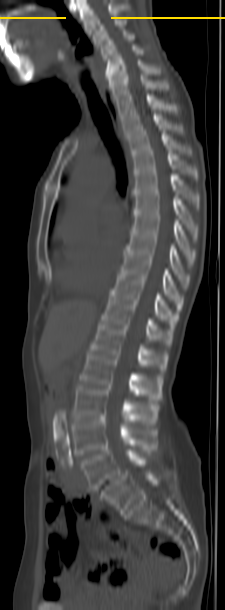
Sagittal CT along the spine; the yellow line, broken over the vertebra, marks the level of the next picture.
The slice is at C2.
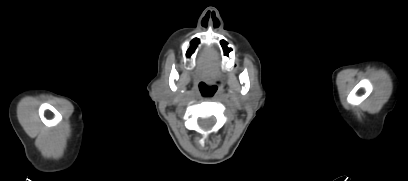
Axial CT, soft-tissue window.
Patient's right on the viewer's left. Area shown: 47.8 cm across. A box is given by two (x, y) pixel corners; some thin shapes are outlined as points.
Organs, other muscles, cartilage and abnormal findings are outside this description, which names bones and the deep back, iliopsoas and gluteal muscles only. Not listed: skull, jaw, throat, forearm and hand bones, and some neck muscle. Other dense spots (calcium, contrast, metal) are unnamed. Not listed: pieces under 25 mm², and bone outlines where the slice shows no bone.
C2 vertebra: (184, 102)-(225, 133). Part of C3 at (185, 121)-(190, 128) and (200, 133)-(205, 144). The left humerus is at (348, 79)-(372, 104). Right humerus at (39, 103)-(61, 126).